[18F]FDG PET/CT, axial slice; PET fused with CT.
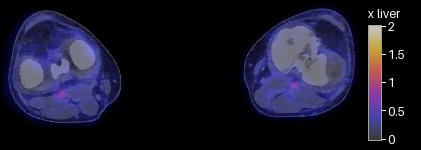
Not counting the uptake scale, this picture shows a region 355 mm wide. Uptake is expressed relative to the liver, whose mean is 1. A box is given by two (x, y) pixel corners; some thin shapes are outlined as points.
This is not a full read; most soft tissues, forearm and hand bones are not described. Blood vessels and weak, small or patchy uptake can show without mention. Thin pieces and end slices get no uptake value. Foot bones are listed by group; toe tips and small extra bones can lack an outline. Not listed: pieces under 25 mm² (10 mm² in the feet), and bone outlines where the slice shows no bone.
Level of the knees.
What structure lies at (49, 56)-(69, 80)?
Right tibia.
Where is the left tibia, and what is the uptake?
At (271, 26)-(342, 86); mean uptake 0.1 times the liver's.
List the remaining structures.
Right femur: (67, 36)-(95, 72) and (19, 55)-(44, 88)